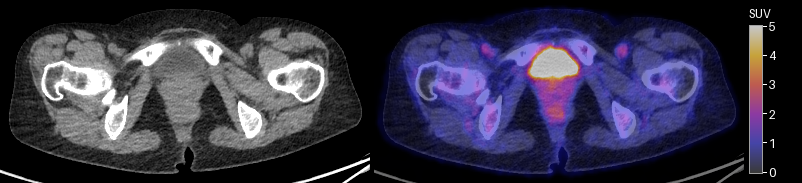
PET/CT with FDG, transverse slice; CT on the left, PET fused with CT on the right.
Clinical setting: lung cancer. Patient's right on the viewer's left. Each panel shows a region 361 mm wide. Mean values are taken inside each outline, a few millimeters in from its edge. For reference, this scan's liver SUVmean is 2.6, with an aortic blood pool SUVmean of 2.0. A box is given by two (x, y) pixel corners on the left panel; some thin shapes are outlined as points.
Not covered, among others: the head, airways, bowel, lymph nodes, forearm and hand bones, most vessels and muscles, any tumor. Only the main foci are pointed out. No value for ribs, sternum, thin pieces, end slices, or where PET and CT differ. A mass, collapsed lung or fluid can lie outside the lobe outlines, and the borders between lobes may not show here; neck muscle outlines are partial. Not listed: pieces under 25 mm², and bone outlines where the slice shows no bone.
Pelvic level.
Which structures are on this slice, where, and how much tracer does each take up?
| Structure | Location | Uptake |
|---|---|---|
| urinary bladder | (154, 44)-(206, 76) | peak over SUV 5, where the scale ends |
| left femoral artery | (245, 44)-(252, 53) | - |
| right femoral artery | (108, 44)-(116, 52) | - |
| left femoral vein | (241, 47)-(246, 53) | - |
| right femoral vein | (115, 49)-(122, 54) | - |
| left gluteus maximus | outline (305, 106) (315, 109) (311, 122) (271, 143) (244, 148) (219, 147) (212, 143) (211, 137) (217, 130) (228, 130) (249, 141) (255, 140) (282, 114) | SUVmean about 0.7 |
| right gluteus maximus | (50, 108)-(158, 153) | SUVmean about 0.7 |
| left iliopsoas | (260, 47)-(285, 65) | SUVmean about 0.7 |
| right iliopsoas | (80, 40)-(104, 61) | SUVmean about 0.7 |
| left ischium | (237, 102)-(261, 137) | SUVmean about 1.3 |
| left pubic bone | (190, 39)-(221, 65) | SUVmean about 1.4 |
| right ischium | (105, 96)-(127, 138) | SUVmean about 1.5 |
| right pubic bone | (132, 43)-(170, 65) | SUVmean about 1.0 |
| left femur | (267, 61)-(324, 101) | SUVmean about 0.9 |
| right femur | (41, 61)-(111, 100) | SUVmean about 0.9 |